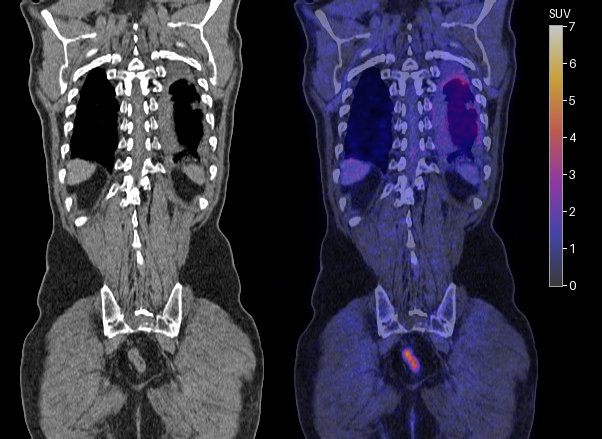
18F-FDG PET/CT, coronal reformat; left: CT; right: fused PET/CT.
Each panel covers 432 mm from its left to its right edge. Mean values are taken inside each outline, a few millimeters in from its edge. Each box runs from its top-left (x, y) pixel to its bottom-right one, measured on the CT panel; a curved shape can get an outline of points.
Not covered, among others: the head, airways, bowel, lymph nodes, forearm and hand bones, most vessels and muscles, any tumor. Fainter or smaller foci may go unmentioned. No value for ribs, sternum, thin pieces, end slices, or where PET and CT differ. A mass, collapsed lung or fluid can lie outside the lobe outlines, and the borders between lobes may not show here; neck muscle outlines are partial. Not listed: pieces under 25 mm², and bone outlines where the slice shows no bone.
The plane lies in the back part of the trunk.
The liver is at (67, 159) to (95, 183), SUVmean 1.6. Left lower lobe at (170, 84) to (183, 95) and (187, 122) to (195, 142) and (194, 128) to (199, 145) and (188, 113) to (198, 119) and (178, 114) to (183, 121) and (184, 122) to (187, 125) and (188, 90) to (192, 93). The right lower lobe is at (71, 69) to (118, 172), SUVmean 0.9. Spleen (183, 167) to (203, 183): SUVmean 1.5. Left deep back muscles, (139, 182) to (187, 310) and (138, 23) to (158, 67), SUVmean 0.7. The right deep back muscles are at (81, 203) to (137, 312) and (111, 26) to (132, 67), SUVmean 0.7. Left gluteus maximus (150, 298) to (242, 438): SUVmean 0.7. The right gluteus maximus is at (45, 296) to (122, 438), SUVmean 0.8. The left gluteus medius is at (187, 293) to (193, 299). The left ilium is at (162, 281) to (180, 335), SUVmean 1.1. The right ilium is at (100, 285) to (119, 327), SUVmean 1.1. Sacrum, (107, 308) to (174, 337), SUVmean 0.8. Left scapula outline (211, 0) (221, 1) (203, 24) (202, 37) (209, 47) (215, 66) (215, 83) (211, 83) (210, 80) (214, 74) (214, 69) (213, 64) (208, 61) (209, 54) (205, 43) (200, 37) (200, 30) (193, 25) (186, 25) (185, 23) (174, 27) (167, 25) (167, 23) (201, 23): SUVmean 0.8. The right scapula is at outline (43, 9) (45, 9) (46, 11) (48, 11) (48, 12) (50, 13) (50, 16) (52, 17) (52, 20) (53, 21) (53, 23) (55, 24) (55, 27) (56, 29) (58, 30) (58, 33) (62, 38) (71, 39) (72, 38) (77, 38) (78, 36) (81, 36) (82, 34) (94, 34) (94, 38) (92, 38) (91, 37) (84, 37) (83, 38) (81, 37) (79, 37) (78, 38) (76, 38) (75, 40) (70, 40) (69, 42) (67, 42) (66, 43) (66, 46) (65, 47) (65, 52) (66, 53) (66, 67) (64, 67) (61, 69) (61, 80) (62, 82) (63, 83) (65, 83) (66, 85) (62, 93) (60, 89) (60, 81) (59, 80) (59, 71) (60, 70) (60, 68) (61, 68) (65, 63) (65, 53) (64, 52) (64, 45) (62, 41) (60, 40) (60, 39) (58, 37) (56, 37) (53, 30) (51, 29) (51, 28) (49, 27) (48, 24) (46, 23) (46, 21) (42, 14) (42, 11), SUVmean 0.7. Vertebrae (parts of 14 levels), (133, 24) to (136, 29) and (134, 36) to (136, 42) and (133, 47) to (137, 55) and (151, 53) to (158, 59) and (112, 54) to (119, 63) and (128, 58) to (143, 70) and (115, 69) to (156, 83) and (125, 83) to (130, 95) and (140, 83) to (149, 95) and (144, 101) to (147, 112) and (128, 103) to (130, 115) and (128, 122) to (132, 132) and (145, 122) to (148, 130) and (128, 139) to (132, 149) and (145, 139) to (149, 149) and (124, 158) to (130, 170) and (140, 159) to (156, 183) and (119, 174) to (132, 192) and (145, 176) to (149, 188) and (125, 188) to (139, 203) and (120, 199) to (125, 205) and (133, 210) to (136, 226) and (133, 231) to (139, 245) and (137, 251) to (141, 262), SUVmean 1.1. Right ribs: outline (106, 54) (110, 54) (110, 61) (104, 61) (96, 67) (89, 68) (74, 80) (74, 75) (78, 69) and (106, 69) to (116, 78) and (115, 84) to (122, 95) and (68, 88) to (77, 100) and (120, 99) to (125, 112) and (65, 105) to (75, 115) and (121, 118) to (126, 130) and (65, 122) to (72, 136) and (119, 137) to (125, 147) and (61, 144) to (68, 157) and (115, 159) to (122, 168) and (59, 169) to (64, 181) and (106, 184) to (118, 198) and (65, 197) to (71, 209) and (76, 216) to (86, 224). Left ribs at outline (160, 51) (167, 51) (168, 53) (174, 53) (178, 56) (187, 56) (194, 60) (199, 68) (189, 65) (182, 59) (160, 57) and (156, 66) to (161, 76) and (197, 79) to (207, 89) and (153, 81) to (160, 91) and (201, 96) to (210, 106) and (149, 98) to (157, 110) and (206, 114) to (212, 125) and (150, 118) to (156, 128) and (210, 137) to (215, 151) and (151, 139) to (158, 147) and (210, 165) to (215, 177) and (156, 165) to (164, 172) and (199, 197) to (205, 207).
Focal uptake in the chest, left of the midline, at (183, 77) to (191, 85): peak SUV 3.2 in this picture.
Further areas of uptake in the abdomen or pelvis: (131, 351) to (141, 367); peak SUV 5.3 in this picture.